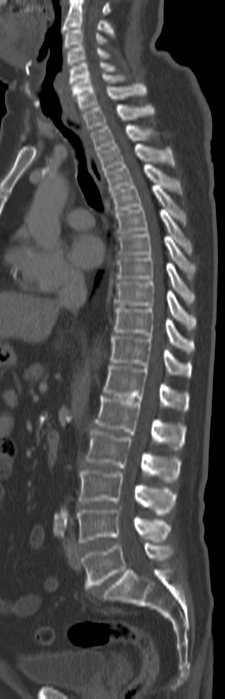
CT, side view through the middle of the spine, bone window.
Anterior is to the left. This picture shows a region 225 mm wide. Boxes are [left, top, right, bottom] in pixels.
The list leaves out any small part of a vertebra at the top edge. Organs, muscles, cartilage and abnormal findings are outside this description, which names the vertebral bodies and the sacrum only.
The vertebral bodies shown are:
C2: [63, 0, 83, 29] (only partly shown)
C3: [66, 30, 82, 44]
C4: [67, 48, 84, 62]
C5: [70, 65, 87, 79]
C6: [73, 81, 90, 92]
C7: [78, 93, 95, 107]
T1: [85, 109, 104, 126]
T2: [91, 129, 112, 147]
T3: [100, 148, 122, 167]
T4: [107, 168, 131, 188]
T5: [113, 188, 139, 209]
T6: [118, 210, 146, 233]
T7: [120, 234, 149, 254]
T8: [120, 258, 153, 278]
T9: [118, 284, 154, 305]
T10: [115, 309, 153, 333]
T11: [112, 336, 149, 362]
T12: [105, 366, 146, 396]
L1: [98, 399, 139, 431]
L2: [87, 431, 129, 464]
L3: [81, 471, 122, 500]
L4: [78, 510, 117, 541]
L5: [83, 546, 124, 584]
Sacrum and coccyx: [104, 567, 188, 689]